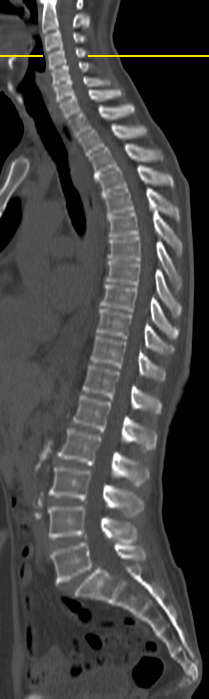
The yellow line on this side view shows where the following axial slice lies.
Level: C4.
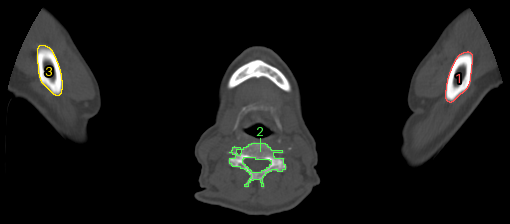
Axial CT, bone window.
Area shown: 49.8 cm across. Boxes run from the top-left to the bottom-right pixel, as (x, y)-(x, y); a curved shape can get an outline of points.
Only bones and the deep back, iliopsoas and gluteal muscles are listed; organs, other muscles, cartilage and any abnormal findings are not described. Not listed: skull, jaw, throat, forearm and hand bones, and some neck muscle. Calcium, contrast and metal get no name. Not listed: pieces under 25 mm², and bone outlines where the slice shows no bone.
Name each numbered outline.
1: left humerus
2: C4 vertebra
3: right humerus